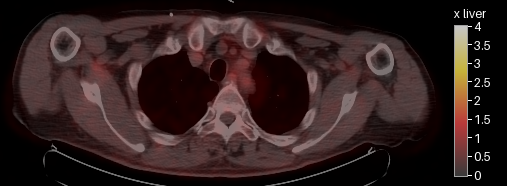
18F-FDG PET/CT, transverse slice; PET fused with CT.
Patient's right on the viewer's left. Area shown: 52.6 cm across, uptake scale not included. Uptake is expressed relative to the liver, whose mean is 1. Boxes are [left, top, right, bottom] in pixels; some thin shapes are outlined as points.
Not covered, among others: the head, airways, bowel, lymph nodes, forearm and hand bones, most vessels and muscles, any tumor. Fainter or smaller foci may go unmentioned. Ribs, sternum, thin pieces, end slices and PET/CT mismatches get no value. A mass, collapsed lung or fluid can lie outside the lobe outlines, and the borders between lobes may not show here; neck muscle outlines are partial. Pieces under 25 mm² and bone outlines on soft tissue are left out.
Thoracic level.
On this slice:
- Left upper lobe: [249, 53, 307, 133]; mean uptake 0.2 times the liver's
- Right upper lobe: [139, 52, 218, 133]; mean uptake 0.2 times the liver's
- Left deep back muscles: [230, 134, 254, 154]; mean uptake 0.2 times the liver's
- Right deep back muscles: [191, 134, 222, 155]; mean uptake 0.3 times the liver's
- Left clavicle: [242, 24, 261, 47]; mean uptake 0.3 times the liver's
- Right clavicle: [188, 25, 204, 49]; mean uptake 0.4 times the liver's
- Left humerus: [367, 43, 393, 74]; mean uptake 0.1 times the liver's
- Right humerus: [51, 27, 79, 60]; mean uptake 0.2 times the liver's
- Left scapula: outline 354,92 354,100 348,111 322,138 299,151 293,151 294,147 325,133 336,121 344,96
- Right scapula: outline 83,82 97,86 108,122 125,140 132,144 141,144 143,146 141,151 129,146 114,132 107,123 100,107 86,97 82,85
- Sternum: [201, 18, 244, 34]
- Vertebrae (parts of two levels): [213, 85, 245, 112] and outline 217,111 221,111 218,120 227,128 238,115 256,138 251,140 238,130 231,134 214,131 199,135 198,131 216,117; mean uptake 0.4 times the liver's
- Right ribs: [157, 45, 173, 55] and [129, 66, 140, 88] and outline 210,107 215,115 177,143 165,144 153,138 156,134 174,136 191,129 and [137, 112, 148, 128]
- Left ribs: [271, 42, 293, 56] and [307, 72, 316, 92] and [303, 108, 315, 125] and outline 246,109 261,131 278,137 295,136 296,140 290,144 279,145 265,139 245,121 243,114